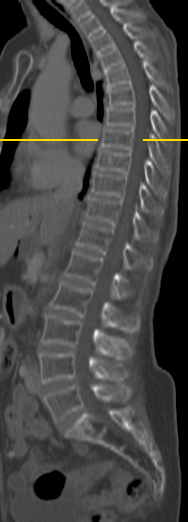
Sagittal CT along the spine; the yellow line, broken over the vertebra, marks the level of the next picture.
The line crosses the T8 vertebral body.
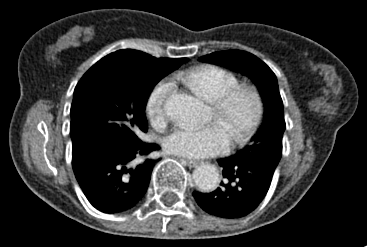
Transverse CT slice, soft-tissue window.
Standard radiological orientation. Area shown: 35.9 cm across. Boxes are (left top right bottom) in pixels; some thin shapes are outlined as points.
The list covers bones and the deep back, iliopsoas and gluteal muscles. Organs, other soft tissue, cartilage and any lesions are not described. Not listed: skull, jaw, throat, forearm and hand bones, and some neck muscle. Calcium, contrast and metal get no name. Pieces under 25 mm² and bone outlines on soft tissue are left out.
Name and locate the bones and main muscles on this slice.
[{"structure": "part of T7", "location": "(163 217 168 230)"}, {"structure": "T8 vertebra", "location": "(137 158 195 219)"}, {"structure": "left 4th rib", "location": "(265 62 279 76)"}, {"structure": "left 5th rib", "location": "(280 91 287 105)"}, {"structure": "left 6th rib", "location": "(285 115 292 130)"}, {"structure": "left 7th rib", "location": "(282 137 289 154)"}, {"structure": "left 8th rib", "location": "(260 171 278 208)"}, {"structure": "right 3rd rib", "location": "(92 42 124 62)"}, {"structure": "right 4th rib", "location": "(68 82 76 96)"}, {"structure": "right 5th rib", "location": "(63 103 70 114)"}, {"structure": "right 6th rib", "location": "(63 122 68 134)"}, {"structure": "right 7th rib", "location": "(66 143 71 162)"}, {"structure": "right 8th rib", "location": "outline 76,188 82,192 92,208 102,214 113,215 114,217 125,216 126,218 106,219 94,216 86,210 80,201 and (143 191 150 206)"}, {"structure": "sternum", "location": "(167 45 197 56)"}, {"structure": "right scapula", "location": "(38 122 56 173)"}, {"structure": "left deep back muscles", "location": "(169 217 208 231)"}, {"structure": "right deep back muscles", "location": "(134 215 161 230)"}]